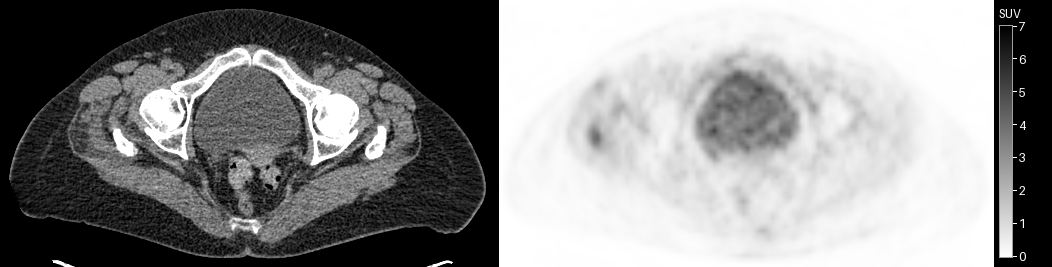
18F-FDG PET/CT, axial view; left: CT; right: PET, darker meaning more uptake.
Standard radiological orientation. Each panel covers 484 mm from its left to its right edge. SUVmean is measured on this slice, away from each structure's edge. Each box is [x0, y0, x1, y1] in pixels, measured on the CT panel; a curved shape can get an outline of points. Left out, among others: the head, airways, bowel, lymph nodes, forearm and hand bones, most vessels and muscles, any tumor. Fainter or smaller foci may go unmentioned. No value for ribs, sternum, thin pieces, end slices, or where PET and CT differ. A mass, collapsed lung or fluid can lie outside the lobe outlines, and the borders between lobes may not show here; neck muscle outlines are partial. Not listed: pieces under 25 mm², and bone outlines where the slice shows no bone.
Pelvis.
| Structure | Location | Uptake |
|---|---|---|
| urinary bladder | [195, 68, 299, 151] | peak SUV 5.2 in this picture |
| left femoral artery | [323, 64, 333, 75] | - |
| right femoral artery | [161, 59, 173, 69] | - |
| left femoral vein | [314, 68, 325, 80] | - |
| right femoral vein | [172, 64, 184, 75] | - |
| left gluteus maximus | outline 389,156 397,156 401,164 387,186 363,192 338,204 290,234 280,237 269,234 269,225 278,208 300,188 332,171 | SUVmean 0.7 |
| right gluteus maximus | outline 98,156 110,156 176,176 207,199 224,222 224,229 219,234 212,234 162,201 108,180 98,169 | SUVmean 0.7 |
| right gluteus medius | [80, 108, 120, 155] | SUVmean 2.2 |
| left iliopsoas | [328, 70, 364, 90] | SUVmean 0.8 |
| right iliopsoas | [134, 65, 168, 83] | SUVmean 0.9 |
| left ilium, acetabulum and pubic bone | outline 258,50 270,51 284,59 301,79 330,91 313,112 315,116 317,113 320,124 329,133 341,135 354,131 353,140 339,154 311,164 314,138 306,105 277,75 252,63 | SUVmean 1.4 |
| right acetabulum and pubic bone | outline 234,48 244,48 250,58 247,63 226,69 194,99 185,130 187,158 158,146 149,130 170,127 178,114 178,102 168,90 172,84 194,78 217,56 | SUVmean 1.3 |
| coccyx or lowest sacrum | [229, 218, 261, 232] | - |
| left femur | [314, 93, 360, 138] and [366, 124, 386, 158] | SUVmean 0.7 |
| right femur | [138, 88, 184, 132] and [113, 127, 136, 155] | SUVmean 0.7 |
On PET there is increased uptake at [210, 126, 218, 135], [216, 96, 243, 113] and [228, 73, 270, 107], in or next to the urinary bladder (brightest of these: peak SUV 5.2 in this picture).